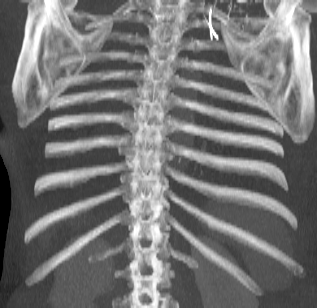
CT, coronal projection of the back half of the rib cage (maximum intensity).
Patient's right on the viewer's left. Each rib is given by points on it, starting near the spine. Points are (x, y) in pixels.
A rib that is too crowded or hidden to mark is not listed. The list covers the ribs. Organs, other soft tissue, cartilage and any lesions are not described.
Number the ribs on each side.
Right 1st rib: (142, 6) (121, 9)
Left 1st rib: (200, 8) (220, 15)
Right 2nd rib: (140, 18) (119, 20)
Left 2nd rib: (198, 23) (218, 27)
Right 3rd rib: (137, 39) (116, 37)
Left 3rd rib: (195, 46) (215, 44)
Right 4th rib: (134, 58) (114, 54)
Left 4th rib: (191, 66) (211, 68) (231, 73)
Right 5th rib: (131, 74) (110, 74) (88, 78)
Left 5th rib: (187, 83) (207, 89) (226, 94)
Right 6th rib: (126, 93) (106, 94) (84, 98)
Left 6th rib: (183, 103) (203, 109) (223, 116)
Right 7th rib: (123, 117) (102, 117) (81, 121)
Left 7th rib: (180, 126) (201, 131) (221, 137)
Right 8th rib: (120, 141) (100, 141) (79, 146)
Left 8th rib: (178, 150) (199, 156) (219, 163)
Right 9th rib: (119, 167) (98, 170) (77, 176)
Left 9th rib: (177, 175) (198, 184) (218, 192)
Right 10th rib: (118, 191) (97, 199) (77, 207)
Left 10th rib: (177, 199) (198, 212) (219, 225)
Right 11th rib: (118, 218) (98, 230) (77, 244)
Left 11th rib: (177, 226) (198, 243) (219, 260)
Right 12th rib: (119, 248) (98, 257)
Left 12th rib: (178, 254) (197, 264)